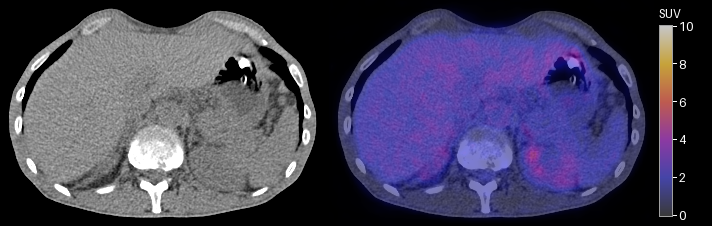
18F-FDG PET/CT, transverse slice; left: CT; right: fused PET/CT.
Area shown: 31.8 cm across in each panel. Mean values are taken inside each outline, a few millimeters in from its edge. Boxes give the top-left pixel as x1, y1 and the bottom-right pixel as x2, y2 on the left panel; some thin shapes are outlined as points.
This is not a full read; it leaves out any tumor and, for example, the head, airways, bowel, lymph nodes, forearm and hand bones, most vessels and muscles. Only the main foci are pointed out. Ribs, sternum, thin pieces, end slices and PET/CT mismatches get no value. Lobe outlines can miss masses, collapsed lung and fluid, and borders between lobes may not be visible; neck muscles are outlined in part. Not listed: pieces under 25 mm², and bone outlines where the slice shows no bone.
Level of the lung bases and upper abdomen.
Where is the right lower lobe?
Outline 69,41 66,48 35,78 24,102 27,84 33,73 56,50.
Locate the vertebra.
At x1=129 y1=143 x2=157 y2=168 and x1=164 y1=149 x2=182 y2=169 and x1=140 y1=181 x2=166 y2=212.
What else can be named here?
Right ribs: x1=32 y1=55 x2=48 y2=69 and x1=16 y1=87 x2=23 y2=100 and x1=15 y1=116 x2=22 y2=131 and x1=27 y1=158 x2=35 y2=172 and x1=55 y1=184 x2=68 y2=194 and x1=97 y1=186 x2=113 y2=193
Stomach: x1=206 y1=65 x2=268 y2=138; SUVmean 1.8
Right adrenal gland: x1=121 y1=123 x2=131 y2=143
Spleen: x1=220 y1=107 x2=299 y2=186; SUVmean 2.0
Left ribs: x1=289 y1=64 x2=302 y2=85 and x1=304 y1=104 x2=309 y2=117 and x1=303 y1=129 x2=309 y2=143 and x1=286 y1=161 x2=296 y2=175 and x1=254 y1=187 x2=266 y2=194
Right kidney: x1=98 y1=156 x2=117 y2=172
Aorta: x1=157 y1=103 x2=182 y2=126; SUVmean 2.3
Right deep back muscles: x1=90 y1=187 x2=149 y2=212; SUVmean 0.7
Left kidney: x1=200 y1=149 x2=231 y2=179; SUVmean 3.1
Liver: x1=24 y1=29 x2=243 y2=182; SUVmean 2.5
Left deep back muscles: x1=163 y1=186 x2=225 y2=214; SUVmean 0.7
Left lower lobe: outline 263,49 271,50 282,58 299,90 302,117 298,108 297,93 287,85 283,76 272,68 274,61 264,54
Inferior vena cava: x1=127 y1=104 x2=148 y2=118
Pancreas: x1=203 y1=110 x2=211 y2=128
Portal and splenic vein: x1=137 y1=81 x2=146 y2=86
Left adrenal gland: x1=187 y1=127 x2=197 y2=142
On PET there is increased uptake at x1=200 y1=151 x2=207 y2=160, in or next to the left kidney (peak SUV 4.5 in this picture).